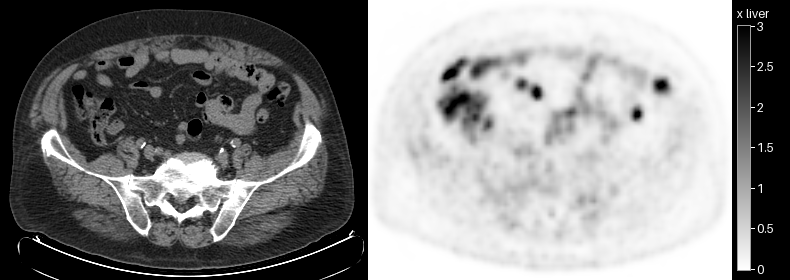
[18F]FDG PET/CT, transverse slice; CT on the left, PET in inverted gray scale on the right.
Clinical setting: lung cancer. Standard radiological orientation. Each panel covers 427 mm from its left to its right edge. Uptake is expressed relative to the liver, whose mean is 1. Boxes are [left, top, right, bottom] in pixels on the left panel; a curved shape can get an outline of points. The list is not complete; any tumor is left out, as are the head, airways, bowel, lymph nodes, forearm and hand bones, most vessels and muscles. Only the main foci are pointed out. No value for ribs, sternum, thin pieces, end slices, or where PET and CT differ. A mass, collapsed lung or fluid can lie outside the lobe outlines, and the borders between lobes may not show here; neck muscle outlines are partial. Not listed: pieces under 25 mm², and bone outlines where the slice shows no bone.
The slice passes through the pelvis.
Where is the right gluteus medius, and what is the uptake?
At [47, 160, 120, 212]; mean uptake 0.3 times the liver's.
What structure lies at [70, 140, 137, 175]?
Right iliopsoas, mean uptake 0.4 times the liver's.
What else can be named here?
Left iliopsoas: [232, 132, 301, 178]; mean uptake 0.3 times the liver's
Left gluteus maximus: [231, 214, 290, 243]; mean uptake 0.2 times the liver's
Left iliac artery: [230, 138, 240, 147]
Left gluteus medius: [243, 153, 325, 216]; mean uptake 0.2 times the liver's
Left deep back muscles: [183, 221, 208, 245]; mean uptake 0.5 times the liver's
Right iliac vein: [144, 146, 155, 158]
Sacrum: [129, 160, 233, 222]; mean uptake 0.6 times the liver's
Right deep back muscles: [152, 216, 174, 243]; mean uptake 0.4 times the liver's
Right gluteus maximus: [74, 209, 128, 239]; mean uptake 0.3 times the liver's
Left ilium: outline 307,123 320,135 320,141 312,156 301,166 259,185 225,235 214,240 211,229 224,203 233,195 236,182 258,181 277,174 291,164 298,157; mean uptake 0.6 times the liver's
Right iliac artery: [137, 138, 144, 147]
Right ilium: outline 51,130 56,131 67,153 79,164 110,177 129,176 129,190 139,197 150,222 145,235 129,222 123,204 110,184 53,155 44,154 42,138; mean uptake 0.7 times the liver's
Left iliac vein: [216, 153, 228, 165]
There is increased uptake outside the named organs at [73, 92, 112, 117], [74, 60, 96, 80], [104, 61, 120, 75], [287, 80, 299, 90], [164, 86, 172, 98] and [265, 109, 272, 119] (highest among them: peak over 3 x liver, where the scale ends).